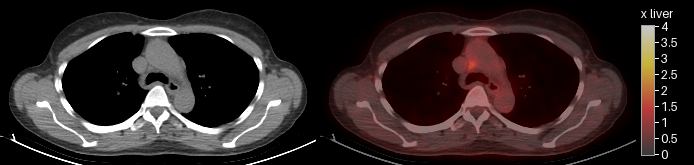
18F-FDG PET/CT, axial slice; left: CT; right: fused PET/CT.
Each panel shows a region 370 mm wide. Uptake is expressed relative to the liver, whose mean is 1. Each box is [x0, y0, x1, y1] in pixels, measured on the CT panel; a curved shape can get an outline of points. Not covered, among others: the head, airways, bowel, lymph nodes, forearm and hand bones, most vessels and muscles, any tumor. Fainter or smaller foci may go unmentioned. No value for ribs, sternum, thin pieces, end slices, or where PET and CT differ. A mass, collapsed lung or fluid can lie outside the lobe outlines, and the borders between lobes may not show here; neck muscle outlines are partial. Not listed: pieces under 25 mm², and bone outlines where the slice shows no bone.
Chest.
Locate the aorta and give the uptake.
At [146, 42, 180, 72] and [174, 89, 195, 112]; mean uptake 0.7 times the liver's.
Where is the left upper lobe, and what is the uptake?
At [169, 33, 258, 116]; mean uptake 0.2 times the liver's.
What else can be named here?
Vertebrae (parts of two levels): [145, 86, 168, 106] and [158, 111, 168, 119] and [144, 112, 153, 119] and [146, 116, 167, 131] and [131, 120, 142, 129]
Right upper lobe: [61, 33, 146, 124]; mean uptake 0.2 times the liver's
Left scapula: outline 273,100 279,100 279,103 268,108 260,124 240,135 233,146 228,147 223,145 255,126 264,116 269,102
Right lower lobe: [118, 105, 140, 123]
Left ribs: [221, 35, 232, 42] and [254, 58, 261, 70] and [256, 83, 262, 98] and outline 169,106 187,121 204,128 219,129 219,131 216,133 208,133 191,128 172,113 and [237, 107, 252, 123]
Right ribs: [89, 37, 104, 47] and [59, 63, 65, 74] and [56, 80, 61, 91] and [62, 99, 72, 114] and outline 143,104 145,109 142,114 125,128 96,132 84,125 87,123 95,126 113,126 122,123 135,115
Left deep back muscles: [162, 121, 189, 138]; mean uptake 0.3 times the liver's
Right deep back muscles: [128, 123, 154, 140]; mean uptake 0.4 times the liver's
Left lower lobe: [183, 107, 235, 127]
Right scapula: outline 42,101 48,103 55,118 61,124 73,130 86,141 96,143 88,146 83,145 81,138 77,134 55,121 51,111 47,107 37,104 37,102
Sternum: [143, 27, 175, 35]